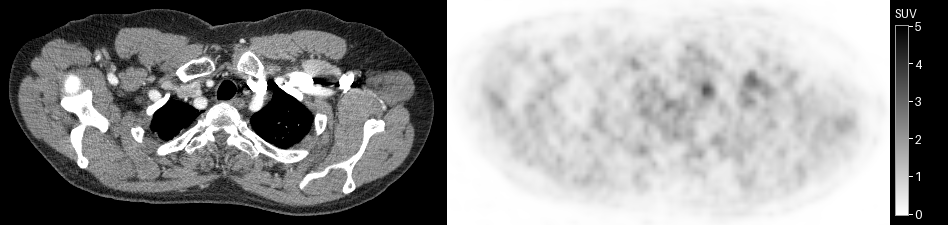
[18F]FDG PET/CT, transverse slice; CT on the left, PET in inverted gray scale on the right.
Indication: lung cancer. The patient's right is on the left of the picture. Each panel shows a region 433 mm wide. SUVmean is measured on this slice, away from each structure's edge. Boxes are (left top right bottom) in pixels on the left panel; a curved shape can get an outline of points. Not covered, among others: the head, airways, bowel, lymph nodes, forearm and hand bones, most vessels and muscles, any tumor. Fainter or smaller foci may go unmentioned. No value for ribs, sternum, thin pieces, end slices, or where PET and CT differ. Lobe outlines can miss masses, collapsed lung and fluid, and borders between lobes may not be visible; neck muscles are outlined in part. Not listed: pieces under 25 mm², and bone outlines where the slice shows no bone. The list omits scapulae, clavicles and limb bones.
The slice passes through the thoracic inlet.
Left upper lobe, (250 83 312 149), SUVmean 1.0. The right upper lobe is at (150 100 196 139), SUVmean 0.9. Left deep back muscles, (227 150 262 175), SUVmean 0.9. Right deep back muscles, (180 146 216 173), SUVmean 0.9. Vertebrae (parts of two levels): (204 103 240 124) and outline 230,126 236,128 237,133 243,139 252,143 257,151 256,156 240,149 234,142 229,142 230,133 226,128 and (186 128 214 152). Right ribs at (147 94 168 115) and outline 203,120 204,126 189,139 184,147 160,153 160,148 176,140 and (132 128 143 141). Left ribs: (275 77 302 100) and (315 116 325 133) and outline 241,122 278,150 303,151 305,155 296,161 280,161 267,155 242,133 239,127.
There is a focus of increased uptake in the lower neck or upper chest, left of the midline (peak SUV 3.5 in this picture), at (255 85 263 94). There is a focus of increased uptake in the lower neck or upper chest, left of the midline, next to a left rib (peak SUV 2.9 in this picture), at (303 77 308 83).